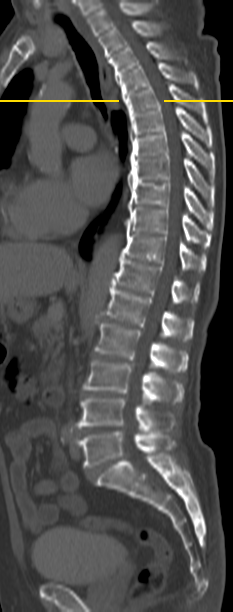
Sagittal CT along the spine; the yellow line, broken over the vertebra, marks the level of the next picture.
The slice is at T5.
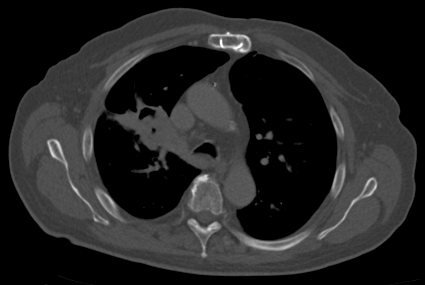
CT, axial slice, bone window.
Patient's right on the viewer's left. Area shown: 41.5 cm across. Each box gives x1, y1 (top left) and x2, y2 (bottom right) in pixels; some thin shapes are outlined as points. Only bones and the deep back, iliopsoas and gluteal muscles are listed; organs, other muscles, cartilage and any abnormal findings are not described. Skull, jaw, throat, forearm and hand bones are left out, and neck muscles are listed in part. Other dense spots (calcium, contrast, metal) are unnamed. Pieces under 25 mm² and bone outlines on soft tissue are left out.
Anatomy:
T5 vertebra: x1=189 y1=174 x2=222 y2=213 and outline 189,219 203,228 221,225 205,241 204,256 199,237 189,227
Part of T6: x1=209 y1=222 x2=218 y2=226
Left 3rd rib: x1=282 y1=53 x2=313 y2=79
Left 4th rib: x1=331 y1=108 x2=342 y2=139
Left 5th rib: x1=331 y1=164 x2=344 y2=198
Left 6th rib: outline 232,230 250,239 265,242 284,241 305,231 308,233 298,243 285,249 260,249 243,243 and x1=223 y1=212 x2=227 y2=223
Right 3rd rib: outline 142,53 145,53 122,73 108,89 105,89 106,82 115,71 128,60
Right 4th rib: x1=83 y1=128 x2=91 y2=161
Right 5th rib: outline 97,188 113,200 119,216 124,219 125,223 115,218 100,203 99,197 95,193
Sternum: x1=208 y1=31 x2=250 y2=53
Left scapula: outline 371,177 374,177 377,182 375,190 369,196 356,201 336,227 318,238 322,231 341,219 352,200
Right scapula: outline 49,139 59,142 72,183 107,223 94,220 90,208 73,190 64,165 50,154 47,145
Left deep back muscles: x1=209 y1=234 x2=241 y2=256
Right deep back muscles: x1=162 y1=228 x2=198 y2=252